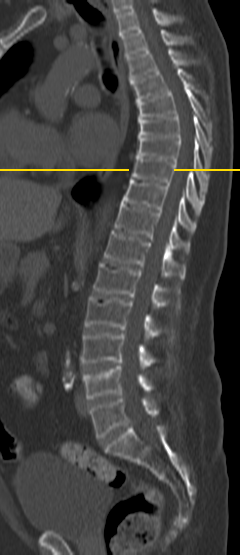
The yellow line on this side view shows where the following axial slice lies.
The slice is at T9.
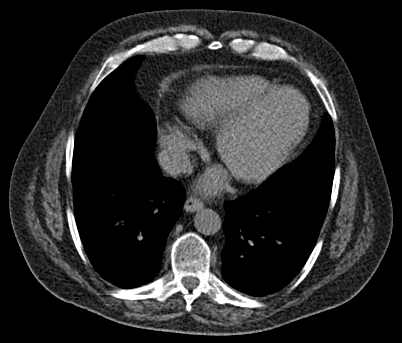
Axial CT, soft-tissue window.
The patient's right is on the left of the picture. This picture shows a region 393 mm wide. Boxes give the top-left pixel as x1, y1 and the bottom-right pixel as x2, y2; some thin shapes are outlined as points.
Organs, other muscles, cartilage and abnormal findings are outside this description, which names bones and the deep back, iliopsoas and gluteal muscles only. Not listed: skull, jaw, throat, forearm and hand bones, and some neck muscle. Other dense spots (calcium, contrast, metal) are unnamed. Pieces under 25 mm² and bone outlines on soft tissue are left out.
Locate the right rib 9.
Outline 169,275 170,278 155,296 123,298 115,295 120,291 145,287.
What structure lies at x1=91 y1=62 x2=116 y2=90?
Right rib 6.
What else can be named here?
Right paraspinal muscles: x1=138 y1=297 x2=182 y2=313
Left rib 6: x1=313 y1=80 x2=336 y2=119
Right rib 8: x1=68 y1=211 x2=85 y2=263
Left rib 9: outline 211,275 234,293 257,302 256,306 240,306 224,301 211,283
T9: x1=158 y1=233 x2=222 y2=303
Left rib 8: x1=291 y1=242 x2=321 y2=289
Left rib 7: x1=331 y1=168 x2=339 y2=207
Part of T8: x1=185 y1=294 x2=199 y2=304
Left paraspinal muscles: x1=195 y1=299 x2=242 y2=320
Right rib 7: x1=66 y1=136 x2=73 y2=178